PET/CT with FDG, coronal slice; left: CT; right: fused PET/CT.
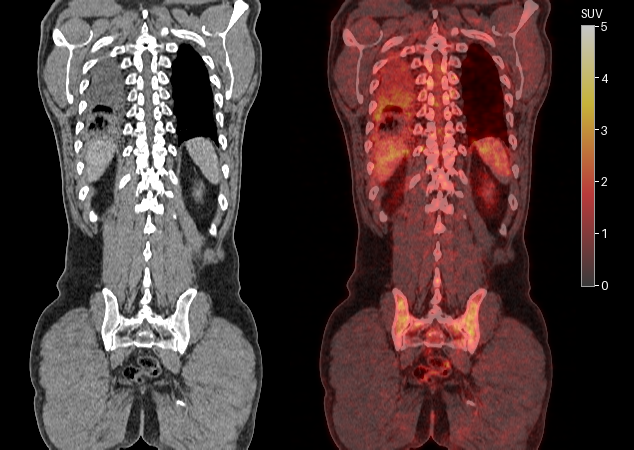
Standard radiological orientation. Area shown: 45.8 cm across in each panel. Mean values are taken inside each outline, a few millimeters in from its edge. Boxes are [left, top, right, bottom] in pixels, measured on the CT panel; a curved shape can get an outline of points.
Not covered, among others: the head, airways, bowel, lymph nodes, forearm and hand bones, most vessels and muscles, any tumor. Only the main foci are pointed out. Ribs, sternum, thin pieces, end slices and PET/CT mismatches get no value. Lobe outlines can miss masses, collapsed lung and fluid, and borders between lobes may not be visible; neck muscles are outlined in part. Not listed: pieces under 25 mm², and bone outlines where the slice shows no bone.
The plane lies in the back part of the trunk.
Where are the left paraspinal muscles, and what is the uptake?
At [152, 202, 189, 312] and [147, 9, 169, 35]; mean SUV 0.7.
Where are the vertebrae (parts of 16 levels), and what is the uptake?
At [143, 11, 146, 18] and [141, 22, 146, 33] and [161, 28, 166, 36] and [135, 34, 155, 44] and [148, 43, 163, 53] and [126, 45, 143, 59] and [134, 56, 141, 72] and [152, 56, 156, 74] and [137, 77, 142, 91] and [152, 77, 157, 89] and [137, 94, 143, 106] and [152, 94, 158, 104] and [136, 109, 143, 119] and [153, 109, 160, 119] and [155, 122, 163, 143] and [133, 124, 144, 145] and [153, 142, 165, 164] and [133, 144, 146, 162] and [135, 163, 166, 188] and outline 159,180 166,191 171,191 171,196 166,196 163,192 161,196 158,192 155,197 156,213 149,205 144,211 141,211 143,197 147,196 147,191 151,191 153,197 156,194 and [136, 182, 141, 194] and [159, 202, 163, 213] and [135, 204, 139, 213] and [144, 216, 155, 231] and [143, 242, 151, 260] and [143, 268, 149, 286] and [141, 289, 151, 303]; mean SUV 1.7.
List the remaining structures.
Left scapula: outline 236,0 242,0 242,1 244,2 245,4 246,4 246,8 245,10 244,10 243,12 241,13 239,18 237,18 234,22 234,23 232,24 231,27 229,28 228,31 226,32 224,36 224,50 226,51 226,53 228,56 228,61 229,62 229,65 231,67 231,72 232,73 232,85 231,86 231,93 228,97 228,98 226,98 225,96 225,92 226,92 227,90 229,89 230,87 230,84 231,83 231,77 230,76 230,71 229,70 229,67 228,66 225,66 225,60 226,59 226,56 225,55 225,51 224,50 223,43 222,42 222,37 221,36 219,36 217,33 216,33 215,35 214,35 214,34 215,32 223,32 224,30 226,29 227,26 229,25 229,21 232,16 232,13 233,12 233,7 235,5 235,2 and [201, 26, 211, 35]; mean SUV 1.1
Left iliac bone: [171, 287, 195, 351]; mean SUV 2.3
Right gluteus medius: [89, 291, 103, 320]; mean SUV 0.7
Right gluteus maximus: [44, 307, 128, 449]; mean SUV 0.6
Left kidney: [192, 178, 204, 203]
Right ribs: [91, 37, 112, 51] and [112, 45, 124, 55] and [122, 58, 130, 66] and [82, 60, 93, 74] and [126, 73, 135, 83] and [80, 81, 86, 93] and [128, 88, 136, 100] and [79, 101, 85, 113] and [127, 105, 136, 115] and [75, 122, 81, 134] and [123, 124, 132, 132] and [74, 142, 81, 153] and [123, 146, 132, 156] and [77, 163, 81, 173] and [120, 174, 129, 186] and [79, 187, 86, 200] and [89, 212, 95, 220]
Right paraspinal muscles: [104, 199, 144, 314] and [119, 13, 141, 42]; mean SUV 0.7
Liver: [84, 141, 114, 181]; mean SUV 2.3
Sacrum: [111, 306, 176, 350]; mean SUV 1.7
Left ischium: [177, 401, 184, 404]
Left ribs: outline 172,30 185,30 186,32 191,32 192,34 199,36 205,46 201,46 191,38 174,35 and [166, 43, 176, 51] and [203, 56, 212, 68] and [158, 56, 169, 66] and [158, 71, 167, 83] and [211, 75, 219, 87] and [159, 88, 168, 98] and [215, 94, 222, 108] and [161, 105, 170, 115] and [216, 114, 222, 126] and [166, 122, 173, 132] and [219, 135, 226, 149] and [168, 144, 175, 155] and [223, 165, 228, 177] and [169, 171, 175, 183] and [219, 195, 226, 209] and [211, 225, 215, 235]
Left gluteus medius: [190, 292, 212, 333]; mean SUV 0.7
Lower lobe of the left lung: [170, 45, 217, 143]; mean SUV 0.7, well below the liver
Spleen: [185, 137, 220, 185]; mean SUV 1.9, below the liver
Right scapula: outline 56,28 59,32 61,32 63,38 70,45 81,45 88,40 90,36 90,30 92,34 91,38 86,44 73,48 71,52 67,71 67,91 72,96 71,102 68,102 66,93 67,62 69,52 65,46 57,46 54,42 53,32; mean SUV 1.3
Right iliac bone: [101, 287, 118, 348]; mean SUV 2.3
Lower lobe of the right lung: [93, 105, 110, 111] and [95, 116, 102, 128] and [89, 124, 94, 128]
Left gluteus maximus: [159, 319, 251, 449]; mean SUV 0.6